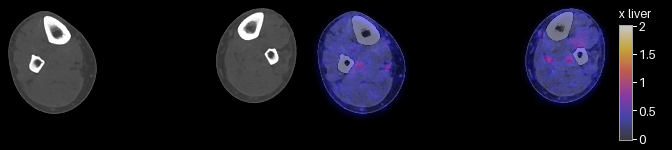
PET/CT with FDG, axial view (bone window); CT on the left, PET fused with CT on the right.
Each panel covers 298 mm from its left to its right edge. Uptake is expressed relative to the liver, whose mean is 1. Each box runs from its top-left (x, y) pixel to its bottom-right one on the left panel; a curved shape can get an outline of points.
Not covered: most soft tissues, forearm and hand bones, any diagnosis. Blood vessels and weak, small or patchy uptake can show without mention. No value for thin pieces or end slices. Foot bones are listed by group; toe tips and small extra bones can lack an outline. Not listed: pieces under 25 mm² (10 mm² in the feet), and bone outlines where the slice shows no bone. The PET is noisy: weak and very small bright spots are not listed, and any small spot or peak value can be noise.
Lower legs.
Outlined structures:
Left fibula: (265, 48) to (279, 65)
Right fibula: (28, 54) to (44, 73)
Left tibia: (237, 11) to (264, 40); mean uptake 0.1 times the liver's
Right tibia: (42, 14) to (70, 45); mean uptake 0.1 times the liver's